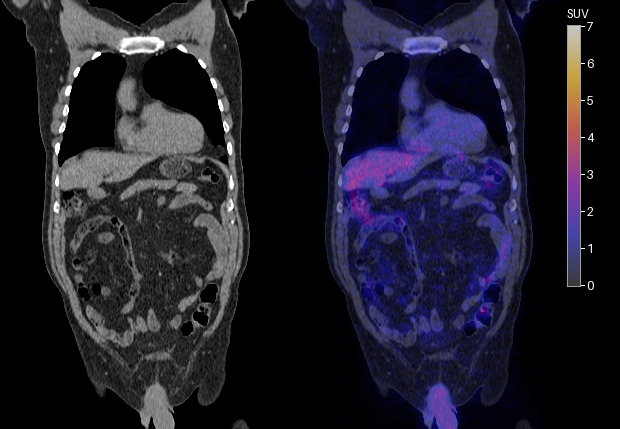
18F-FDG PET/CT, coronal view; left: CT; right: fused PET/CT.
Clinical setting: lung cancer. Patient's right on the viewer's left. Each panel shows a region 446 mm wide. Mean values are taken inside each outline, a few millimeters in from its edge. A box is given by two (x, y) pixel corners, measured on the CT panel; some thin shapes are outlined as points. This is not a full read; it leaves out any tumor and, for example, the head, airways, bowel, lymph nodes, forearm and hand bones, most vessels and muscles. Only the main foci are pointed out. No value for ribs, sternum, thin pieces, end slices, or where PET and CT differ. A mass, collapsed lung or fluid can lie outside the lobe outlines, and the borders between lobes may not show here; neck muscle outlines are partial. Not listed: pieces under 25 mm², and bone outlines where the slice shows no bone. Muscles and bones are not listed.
The plane lies in the front part of the trunk.
Outlined structures:
Liver: (60, 152)-(156, 190); SUVmean about 2.0
Right lower lobe: (58, 157)-(64, 164)
Right middle lobe: (58, 97)-(114, 158); SUVmean about 0.3
Left upper lobe: (143, 51)-(224, 143); SUVmean about 0.3
Right upper lobe: (70, 54)-(124, 102); SUVmean about 0.3
Pancreas: (119, 180)-(175, 199); SUVmean about 1.1
Stomach: (159, 157)-(191, 179) and (88, 187)-(105, 199); SUVmean about 1.1
Myocardium: (166, 112)-(205, 153); SUVmean about 1.2
Right atrium: (117, 118)-(134, 149); SUVmean about 1.1
Left ventricle: (176, 118)-(199, 147); SUVmean about 1.2
Right ventricle: (134, 103)-(179, 154); SUVmean about 1.4
Aorta: (119, 81)-(134, 110)
Pulmonary artery: (151, 101)-(157, 104)